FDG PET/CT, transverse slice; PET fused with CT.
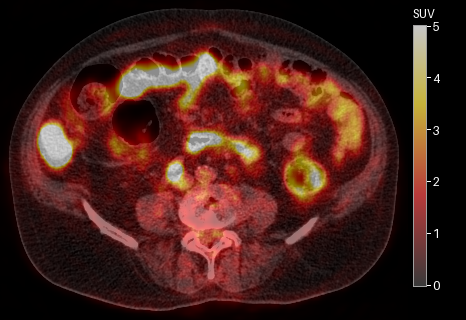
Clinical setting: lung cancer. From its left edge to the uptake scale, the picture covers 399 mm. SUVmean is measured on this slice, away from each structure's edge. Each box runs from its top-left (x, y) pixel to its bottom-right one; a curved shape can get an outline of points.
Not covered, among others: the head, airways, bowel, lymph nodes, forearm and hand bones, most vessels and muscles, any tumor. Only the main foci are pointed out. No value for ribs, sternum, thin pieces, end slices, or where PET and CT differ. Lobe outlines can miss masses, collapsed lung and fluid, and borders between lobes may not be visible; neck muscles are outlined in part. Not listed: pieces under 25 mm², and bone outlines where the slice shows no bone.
Level of the iliac crests.
[{"structure": "aorta", "location": "(196, 166) to (213, 180)"}, {"structure": "inferior vena cava", "location": "(173, 172) to (193, 189)"}, {"structure": "left deep back muscles", "location": "(218, 246) to (280, 290)", "uptake": "SUVmean 0.9"}, {"structure": "right deep back muscles", "location": "(142, 247) to (204, 290)", "uptake": "SUVmean 0.9"}, {"structure": "left psoas", "location": "(242, 186) to (275, 228)", "uptake": "SUVmean 1.1"}, {"structure": "right psoas", "location": "(138, 192) to (173, 231)", "uptake": "SUVmean 1.3"}, {"structure": "left ilium", "location": "(285, 217) to (318, 243)"}, {"structure": "right ilium", "location": "outline (84, 200) (102, 220) (137, 241) (137, 249) (102, 233) (88, 217) (82, 202)", "uptake": "SUVmean 0.9"}, {"structure": "vertebrae (parts of two levels)", "location": "(179, 194) to (223, 229) and (224, 230) to (241, 245) and (181, 232) to (197, 245) and outline (222, 237) (230, 240) (230, 245) (219, 249) (213, 257) (213, 276) (208, 277) (207, 258) (198, 251) (187, 248) (188, 243) (197, 238) (202, 246) (210, 249)"}]
There is also increased uptake at (119, 53) to (217, 96), (38, 124) to (71, 166), (309, 168) to (321, 187) and (233, 142) to (253, 157) (highest among them: peak above SUV 5, the top of the scale), outside the named organs. Uptake is also increased at (188, 132) to (221, 152) and (167, 163) to (182, 181) (highest among them: peak above SUV 5, the top of the scale).